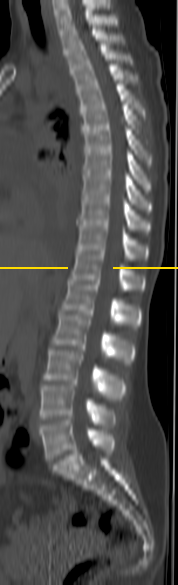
The yellow line on this side view shows where the following axial slice lies.
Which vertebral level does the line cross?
The line runs through the body of T12.
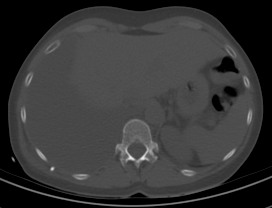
Axial CT, bone window.
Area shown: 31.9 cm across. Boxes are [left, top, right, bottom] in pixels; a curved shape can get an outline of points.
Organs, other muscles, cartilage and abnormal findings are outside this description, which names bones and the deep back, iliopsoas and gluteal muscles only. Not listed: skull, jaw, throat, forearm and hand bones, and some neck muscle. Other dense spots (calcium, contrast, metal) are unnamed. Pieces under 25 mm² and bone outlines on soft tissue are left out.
| Structure | Location |
|---|---|
| T12 | [120, 119, 156, 166] |
| left rib 7 | [226, 46, 236, 57] |
| left rib 8 | [243, 76, 249, 87] |
| left rib 9 | [247, 110, 251, 124] |
| left rib 10 | [223, 149, 234, 160] |
| left rib 11 | [181, 170, 194, 175] |
| right rib 7 | [45, 41, 59, 53] |
| right rib 8 | [25, 73, 32, 86] |
| right rib 9 | [21, 107, 24, 122] |
| right rib 10 | [36, 148, 46, 160] |
| right rib 11 | [73, 174, 88, 179] |
| left paraspinal muscles | [142, 163, 182, 185] |
| right paraspinal muscles | [93, 163, 134, 185] |